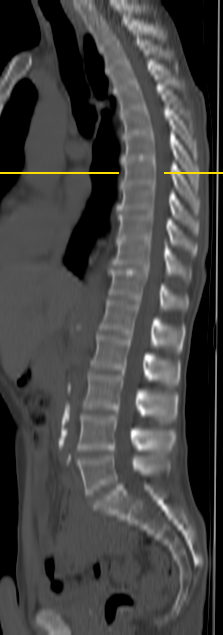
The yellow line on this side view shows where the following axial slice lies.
The line crosses the T8 vertebral body.
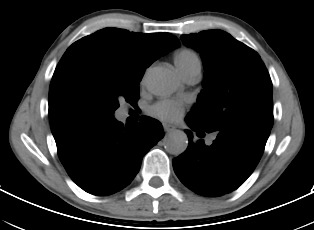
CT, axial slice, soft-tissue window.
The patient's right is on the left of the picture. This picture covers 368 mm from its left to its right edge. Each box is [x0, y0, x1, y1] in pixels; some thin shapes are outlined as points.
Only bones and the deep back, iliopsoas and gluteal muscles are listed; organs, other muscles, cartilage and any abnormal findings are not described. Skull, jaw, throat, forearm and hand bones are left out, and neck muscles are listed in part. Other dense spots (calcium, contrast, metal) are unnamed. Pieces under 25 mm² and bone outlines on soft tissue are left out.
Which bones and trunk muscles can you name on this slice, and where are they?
Labeled structures:
Part of T7: [153, 200, 157, 212]
T8 vertebra: outline 157,149 168,159 167,183 181,194 182,199 179,200 167,192 156,197 142,192 127,200 127,192 144,181 142,170 146,155
Left 4th rib: [238, 35, 255, 49]
Left 5th rib: [269, 68, 278, 86]
Left 6th rib: [274, 103, 280, 120]
Left 7th rib: [265, 136, 274, 153]
Left 8th rib: outline 256,172 257,176 250,186 238,197 229,200 234,196 236,190
Right 4th rib: [72, 34, 78, 40]
Right 5th rib: [45, 61, 55, 79]
Right 6th rib: [41, 100, 47, 117]
Right 7th rib: [47, 135, 56, 156]
Right 8th rib: outline 67,181 72,182 82,191 94,196 99,201 90,201 78,196 69,186
Sternum: [143, 23, 182, 32]
Left scapula: [277, 136, 289, 154]
Right scapula: outline 22,134 31,140 48,164 43,162 27,148 22,140
Left deep back muscles: [159, 196, 198, 212]
Right deep back muscles: [117, 195, 151, 212]